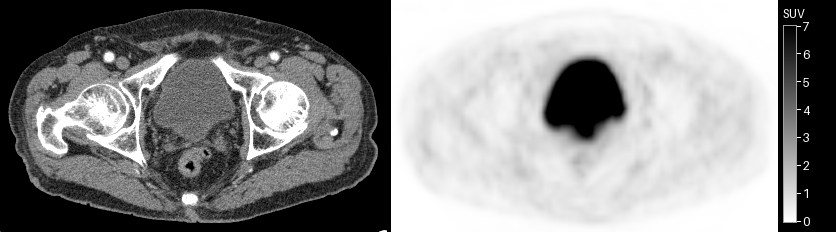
FDG PET/CT, transverse slice; CT on the left, PET in inverted gray scale on the right.
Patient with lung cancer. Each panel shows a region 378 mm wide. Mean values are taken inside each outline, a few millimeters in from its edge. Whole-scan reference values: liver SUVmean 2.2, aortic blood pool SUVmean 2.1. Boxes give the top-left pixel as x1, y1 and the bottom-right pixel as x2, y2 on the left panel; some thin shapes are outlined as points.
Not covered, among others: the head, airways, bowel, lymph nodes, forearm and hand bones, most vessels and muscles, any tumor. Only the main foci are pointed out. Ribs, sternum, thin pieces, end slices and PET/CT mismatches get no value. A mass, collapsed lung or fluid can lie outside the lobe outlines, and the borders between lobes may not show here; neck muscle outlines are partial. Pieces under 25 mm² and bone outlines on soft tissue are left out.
The slice passes through the pelvis.
[{"structure": "urinary bladder", "location": "x1=154 y1=59 x2=234 y2=137", "uptake": "peak above SUV 7, the top of the scale"}, {"structure": "left femoral artery", "location": "x1=270 y1=51 x2=278 y2=61"}, {"structure": "right femoral artery", "location": "x1=103 y1=51 x2=113 y2=61"}, {"structure": "left femoral vein", "location": "x1=254 y1=56 x2=269 y2=67"}, {"structure": "right femoral vein", "location": "x1=116 y1=56 x2=129 y2=69"}, {"structure": "left gluteus maximus", "location": "x1=217 y1=147 x2=350 y2=207", "uptake": "SUVmean 0.8"}, {"structure": "right gluteus maximus", "location": "x1=39 y1=156 x2=167 y2=209", "uptake": "SUVmean 0.7"}, {"structure": "left gluteus medius", "location": "x1=319 y1=134 x2=344 y2=147"}, {"structure": "left iliopsoas", "location": "x1=276 y1=57 x2=312 y2=78", "uptake": "SUVmean 0.9"}, {"structure": "right iliopsoas", "location": "x1=79 y1=62 x2=107 y2=78", "uptake": "SUVmean 0.9"}, {"structure": "left hip bone around the acetabulum", "location": "outline 219,57 236,70 261,73 272,79 263,93 253,97 253,104 259,105 270,124 287,127 303,121 304,129 283,146 247,158 250,121 244,96 231,87 214,63", "uptake": "SUVmean 0.8"}, {"structure": "right hip bone around the acetabulum", "location": "outline 167,54 172,54 175,60 161,81 141,96 138,144 144,163 137,163 129,156 91,140 90,134 98,136 118,128 128,108 130,113 133,109 130,97 120,89 119,81 152,67", "uptake": "SUVmean 1.1"}, {"structure": "coccyx or lowest sacrum", "location": "x1=182 y1=194 x2=198 y2=204"}, {"structure": "left femur", "location": "x1=256 y1=81 x2=309 y2=131 and x1=330 y1=129 x2=336 y2=134", "uptake": "SUVmean 0.5"}, {"structure": "right femur", "location": "x1=36 y1=83 x2=128 y2=153", "uptake": "SUVmean 0.6"}]